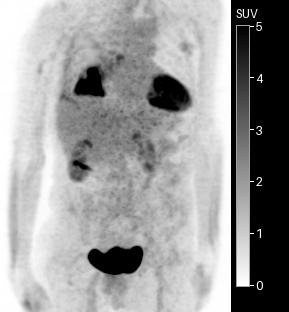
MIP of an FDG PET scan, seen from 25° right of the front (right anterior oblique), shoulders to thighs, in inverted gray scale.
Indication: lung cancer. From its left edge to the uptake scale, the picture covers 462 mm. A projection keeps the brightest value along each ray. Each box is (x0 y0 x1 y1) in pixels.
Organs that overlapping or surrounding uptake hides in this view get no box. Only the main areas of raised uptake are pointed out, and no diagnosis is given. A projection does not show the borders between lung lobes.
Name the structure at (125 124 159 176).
Left kidney, peak SUV 4.0 in this picture.
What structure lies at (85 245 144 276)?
Urinary bladder, peak above SUV 5, the top of the scale.
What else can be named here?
Right kidney: (65 134 96 185); peak above SUV 5, the top of the scale
Heart: (106 58 192 120); peak above SUV 5, the top of the scale
Liver: (56 94 170 177); projected value about SUV 2.4
Increased uptake in the chest, right of the midline covers (72 53 125 98) (peak above SUV 5, the top of the scale).
There is also increased uptake at (130 245 143 252) on this projection (peak above SUV 5, the top of the scale).